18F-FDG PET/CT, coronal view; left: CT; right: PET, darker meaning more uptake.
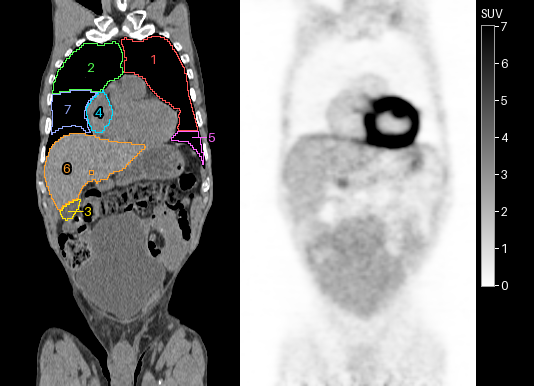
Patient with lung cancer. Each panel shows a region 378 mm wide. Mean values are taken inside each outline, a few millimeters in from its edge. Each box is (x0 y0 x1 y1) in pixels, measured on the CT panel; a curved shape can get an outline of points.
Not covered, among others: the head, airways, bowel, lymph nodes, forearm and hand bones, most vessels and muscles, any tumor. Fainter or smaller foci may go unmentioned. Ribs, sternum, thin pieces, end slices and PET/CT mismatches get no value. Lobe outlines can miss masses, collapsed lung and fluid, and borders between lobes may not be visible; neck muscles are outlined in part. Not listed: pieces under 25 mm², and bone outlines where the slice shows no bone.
The plane lies in the front part of the trunk.
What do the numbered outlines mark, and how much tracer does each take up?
1: left upper lobe, SUVmean about 0.3
2: right upper lobe, SUVmean about 0.2
3: gallbladder, SUVmean about 1.7
4: right atrium, SUVmean about 1.4
5: left lower lobe, SUVmean about 0.3
6: liver, SUVmean about 2.0
7: right middle lobe, SUVmean about 0.3
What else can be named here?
Right lower lobe: outline 72,126 80,127 84,132 66,132 65,134 61,134 51,142 50,147 46,151 49,135 52,135 63,127
Stomach: (115 144 183 185) and (96 178 112 188); SUVmean about 1.9; in or next to it: peak over SUV 7, where the scale ends
Myocardium: outline 141,97 158,97 172,107 177,116 177,123 169,138 163,141 143,141 137,140 128,132 124,121 126,111; over SUV 7, where the scale ends
Left ventricle: (136 103 170 136); SUVmean about 3.9
Right ventricle: (103 109 134 140); SUVmean about 2.2
Aorta: (112 84 120 106)
Main pulmonary artery: (121 75 144 100); SUVmean about 1.1
Left clavicle: (127 9 145 29); SUVmean about 1.2
Right clavicle: (95 17 111 31); SUVmean about 1.0
Sternum: (102 26 117 40) and (123 24 136 36)
Right ribs: (86 30 95 40) and (76 39 84 46) and (65 49 71 55) and (55 60 62 66) and (49 75 54 83) and (48 94 51 104) and (46 118 50 132) and (41 146 44 162)
Left ribs: (145 26 153 36) and (159 32 168 36) and (173 43 180 50) and (181 54 187 63) and (187 69 192 78) and (189 88 194 100) and (196 112 200 125) and (202 144 206 158) and (203 178 208 188)
Focal uptake in the lower neck or upper chest, left of the midline, at (151 13 156 20): peak SUV 2.8 in this picture.